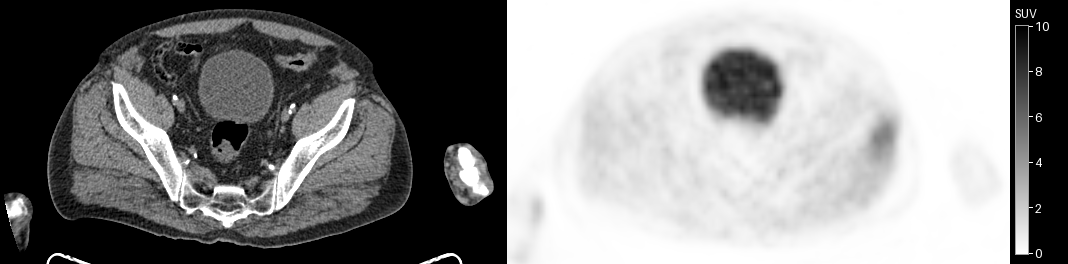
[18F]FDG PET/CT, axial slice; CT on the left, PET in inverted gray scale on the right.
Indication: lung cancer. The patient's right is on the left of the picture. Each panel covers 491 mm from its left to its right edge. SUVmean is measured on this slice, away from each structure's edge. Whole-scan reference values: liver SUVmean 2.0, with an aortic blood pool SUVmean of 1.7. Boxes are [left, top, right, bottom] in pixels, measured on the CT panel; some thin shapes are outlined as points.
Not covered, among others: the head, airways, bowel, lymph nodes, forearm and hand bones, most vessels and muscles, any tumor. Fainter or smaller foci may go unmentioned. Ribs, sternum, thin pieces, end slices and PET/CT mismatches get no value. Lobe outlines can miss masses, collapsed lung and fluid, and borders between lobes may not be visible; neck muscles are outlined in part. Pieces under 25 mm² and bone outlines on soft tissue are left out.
Pelvis.
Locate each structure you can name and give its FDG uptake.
Outlined structures:
- Bladder: [200, 53, 270, 116]; SUV up to 8.9 here
- Left iliac artery: [289, 103, 294, 112]
- Right iliac artery: [172, 94, 176, 102]
- Left iliac vein: [281, 108, 290, 121]
- Right iliac vein: [175, 99, 185, 112]
- Left paraspinal muscles: [241, 217, 257, 230]
- Right paraspinal muscles: [192, 213, 216, 227]; mean SUV 0.7
- Left gluteus maximus: [272, 188, 373, 232]; mean SUV 1.5
- Right gluteus maximus: [72, 170, 182, 226]; mean SUV 1.0
- Left gluteus medius: [309, 113, 390, 186]; mean SUV 2.0 outside the focus
- Right gluteus medius: [72, 96, 150, 175]; mean SUV 1.4
- Left gluteus minimus: outline 363,103 374,108 376,115 368,122 359,141 345,152 320,161 324,151 348,135 355,108; mean SUV 1.2
- Right gluteus minimus: outline 98,87 105,87 108,91 114,116 139,143 142,153 134,152 107,132 95,104; mean SUV 1.3
- Left iliopsoas muscle: [294, 83, 353, 135]; mean SUV 1.1
- Right iliopsoas muscle: [115, 71, 171, 126]; mean SUV 0.9
- Left iliac bone: outline 348,99 354,102 344,136 314,160 288,201 277,209 278,174 295,143 322,128; mean SUV 1.1
- Right iliac bone: outline 114,83 125,90 134,109 168,137 182,171 179,189 173,198 140,142 118,119; mean SUV 1.3
- Sacrum: [180, 174, 276, 227]; mean SUV 0.9
Focal uptake in the left gluteus medius, at [366, 124, 384, 150]: SUV up to 4.8 here.